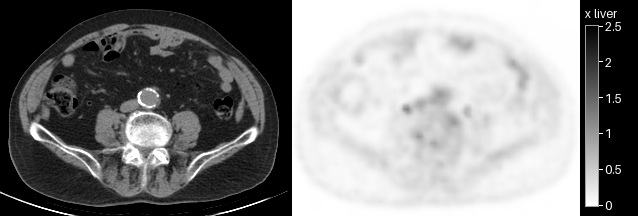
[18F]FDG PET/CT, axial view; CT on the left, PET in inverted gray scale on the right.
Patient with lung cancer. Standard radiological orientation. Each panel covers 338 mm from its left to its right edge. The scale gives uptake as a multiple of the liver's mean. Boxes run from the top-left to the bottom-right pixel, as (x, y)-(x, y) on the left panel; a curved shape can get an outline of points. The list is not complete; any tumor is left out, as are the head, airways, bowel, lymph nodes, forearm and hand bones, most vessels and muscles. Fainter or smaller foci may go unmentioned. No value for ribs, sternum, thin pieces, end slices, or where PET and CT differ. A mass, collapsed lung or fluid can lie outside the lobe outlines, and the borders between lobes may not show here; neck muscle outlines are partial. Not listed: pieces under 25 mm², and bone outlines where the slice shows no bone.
Lower abdomen, at the iliac crests.
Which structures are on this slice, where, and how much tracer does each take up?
Aorta (138, 88)-(159, 107): mean uptake 0.8 times the liver's. Inferior vena cava: (120, 99)-(137, 111). Left deep back muscles, (150, 168)-(184, 195), mean uptake 0.3 times the liver's. The right deep back muscles are at (102, 162)-(139, 194), mean uptake 0.3 times the liver's. The right gluteus medius is at outline (45, 144) (50, 144) (75, 157) (83, 164) (84, 169) (78, 169) (63, 160) (51, 152). Left psoas, (174, 112)-(198, 145), mean uptake 0.3 times the liver's. Right psoas, (96, 110)-(119, 144), mean uptake 0.3 times the liver's. The left ilium is at outline (252, 128) (256, 129) (253, 140) (210, 159) (192, 178) (188, 178) (188, 168) (198, 156) (234, 141). The right ilium is at outline (32, 123) (40, 125) (64, 145) (88, 153) (99, 165) (99, 177) (94, 176) (75, 156) (51, 143) (34, 138) (30, 132), mean uptake 0.3 times the liver's. Vertebrae (parts of two levels), (126, 112)-(171, 145) and outline (127, 144) (136, 149) (137, 153) (131, 154) (126, 161) (122, 159) (123, 151) (121, 149) (112, 152) (104, 151) (105, 149) (115, 149) and (153, 148)-(169, 163) and (127, 154)-(141, 165) and (152, 155)-(163, 165) and (142, 173)-(145, 184), mean uptake 0.5 times the liver's.